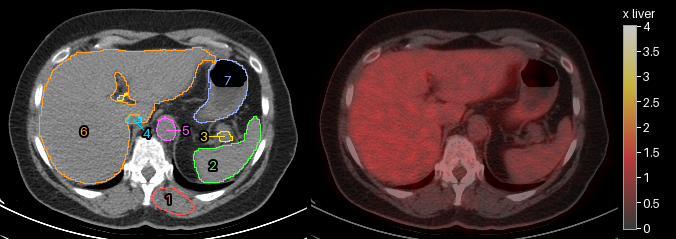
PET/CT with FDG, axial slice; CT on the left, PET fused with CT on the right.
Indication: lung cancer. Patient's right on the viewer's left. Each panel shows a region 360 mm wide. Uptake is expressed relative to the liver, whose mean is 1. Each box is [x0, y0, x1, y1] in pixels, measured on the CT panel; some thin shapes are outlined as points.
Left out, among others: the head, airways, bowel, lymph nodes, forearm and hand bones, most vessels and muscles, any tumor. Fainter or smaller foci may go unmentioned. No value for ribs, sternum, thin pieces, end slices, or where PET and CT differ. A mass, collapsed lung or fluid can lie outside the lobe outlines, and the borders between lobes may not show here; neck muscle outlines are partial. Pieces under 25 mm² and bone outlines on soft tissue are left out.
Level of the lung bases and upper abdomen.
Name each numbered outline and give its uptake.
1: left deep back muscles, mean uptake 0.3 times the liver's
2: spleen, mean uptake 0.7 times the liver's
3: portal and splenic vein
4: inferior vena cava
5: aorta, mean uptake 0.7 times the liver's
6: liver, here 1.0 times the whole liver's mean
7: stomach, mean uptake 0.4 times the liver's
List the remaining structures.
Left lower lobe: outline 175,169 181,177 190,183 205,184 206,186 211,186 212,184 227,185 212,188 211,190 197,190 196,188 183,186 180,185 175,177
Right lower lobe: [91, 174, 122, 188]
Pancreas: [221, 127, 227, 130]
Right deep back muscles: [97, 186, 142, 213]; mean uptake 0.4 times the liver's
Vertebrae (parts of two levels): [130, 137, 166, 182] and [142, 183, 156, 204]; mean uptake 0.7 times the liver's
Right ribs: [52, 58, 60, 63] and [35, 87, 41, 106] and [36, 138, 50, 167] and [124, 164, 130, 177] and [76, 189, 100, 197]
Left ribs: [262, 98, 267, 115] and [252, 141, 264, 164] and [166, 165, 172, 177] and [195, 191, 222, 200]